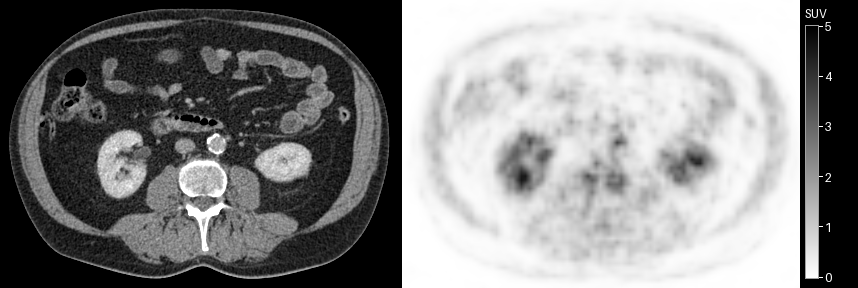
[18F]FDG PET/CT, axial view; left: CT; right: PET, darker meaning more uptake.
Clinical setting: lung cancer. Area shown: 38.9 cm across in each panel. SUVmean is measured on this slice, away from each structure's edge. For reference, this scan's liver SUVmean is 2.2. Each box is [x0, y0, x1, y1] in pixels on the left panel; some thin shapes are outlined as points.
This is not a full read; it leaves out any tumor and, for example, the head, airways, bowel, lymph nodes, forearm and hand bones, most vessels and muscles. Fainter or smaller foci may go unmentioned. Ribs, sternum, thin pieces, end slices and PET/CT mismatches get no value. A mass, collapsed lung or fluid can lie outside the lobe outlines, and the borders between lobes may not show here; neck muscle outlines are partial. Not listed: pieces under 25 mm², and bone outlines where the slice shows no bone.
Abdominal level.
[{"structure": "left kidney", "location": "[255, 143, 311, 180]", "uptake": "mean SUV 2.6, above the liver"}, {"structure": "right kidney", "location": "[98, 131, 146, 197]", "uptake": "mean SUV 2.6, above the liver"}, {"structure": "aorta", "location": "[207, 134, 226, 153]", "uptake": "mean SUV 2.4, similar to the liver"}, {"structure": "IVC", "location": "[175, 138, 194, 153]", "uptake": "mean SUV 0.6, well below the liver"}, {"structure": "left paraspinal muscles", "location": "[210, 217, 274, 259]", "uptake": "mean SUV 0.8"}, {"structure": "right paraspinal muscles", "location": "[129, 218, 198, 259]", "uptake": "mean SUV 0.9"}, {"structure": "left psoas muscle", "location": "[230, 166, 258, 207]", "uptake": "mean SUV 1.2"}, {"structure": "right psoas muscle", "location": "[146, 168, 175, 208]", "uptake": "mean SUV 1.2"}, {"structure": "vertebra", "location": "[178, 161, 226, 196] and outline 221,203 226,207 219,208 206,223 205,240 208,250 203,250 201,228 196,217 189,214 187,206 205,212", "uptake": "mean SUV 2.1"}]
On PET there is increased uptake at [289, 158, 298, 163], in or next to the left kidney (SUV up to 4.3 here). Increased uptake in or close to the right kidney lies at [117, 171, 124, 184]; SUV up to 4.6 here.